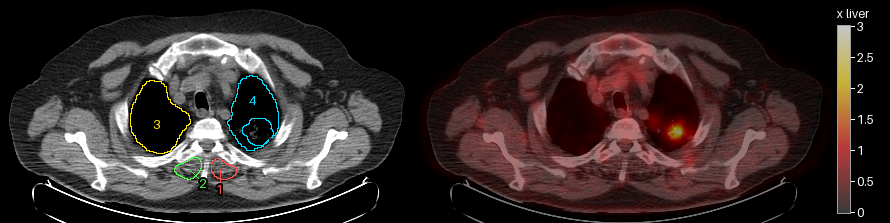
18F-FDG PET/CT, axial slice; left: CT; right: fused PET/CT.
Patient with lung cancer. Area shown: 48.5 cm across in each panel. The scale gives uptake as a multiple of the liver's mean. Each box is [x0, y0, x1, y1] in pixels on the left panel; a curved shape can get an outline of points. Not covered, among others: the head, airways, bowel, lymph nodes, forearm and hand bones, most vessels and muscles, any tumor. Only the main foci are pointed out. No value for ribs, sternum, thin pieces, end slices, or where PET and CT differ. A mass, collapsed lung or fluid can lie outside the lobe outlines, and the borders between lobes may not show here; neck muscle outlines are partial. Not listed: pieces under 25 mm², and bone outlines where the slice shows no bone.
Level of the thoracic inlet.
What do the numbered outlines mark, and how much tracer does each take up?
1: left deep back muscles, mean uptake 0.3 times the liver's
2: right deep back muscles, mean uptake 0.3 times the liver's
3: right upper lobe, mean uptake 0.2 times the liver's
4: left upper lobe, mean uptake 0.3 times the liver's
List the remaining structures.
Left clavicle: [221, 56, 231, 63]
Right clavicle: [178, 56, 184, 62]
Left scapula: outline 330,129 344,131 346,136 331,143 327,155 318,167 320,183 317,186 308,186 311,174 308,165 292,165 281,173 268,170 295,159 308,161 321,149; mean uptake 0.3 times the liver's
Right scapula: outline 77,131 84,133 93,154 106,160 123,161 143,168 145,174 138,174 118,165 104,166 101,168 105,180 103,188 94,187 94,165 86,158 78,143 69,142 65,137 67,133; mean uptake 0.4 times the liver's
Sternum: [176, 34, 233, 57]
Vertebrae (parts of two levels): [192, 118, 222, 139] and [177, 142, 200, 162] and [213, 143, 234, 163] and [201, 162, 208, 179]; mean uptake 0.6 times the liver's
Right ribs: [150, 61, 170, 80] and [117, 103, 127, 134] and outline 190,133 190,141 170,161 150,166 143,164 138,158 163,156 186,141
Left ribs: outline 252,53 263,65 273,87 259,73 251,72 243,66 and [275, 122, 290, 145] and outline 227,144 252,159 262,161 264,165 248,165 236,160
Focal uptake in the left lung field, in or next to the left upper lobe, at [251, 124, 266, 138]: peak above 3 times the liver's mean, the top of the scale.